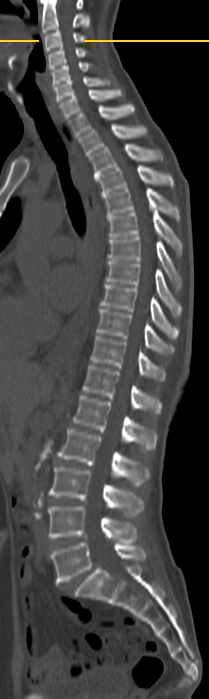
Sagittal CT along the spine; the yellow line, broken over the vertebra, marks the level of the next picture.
The line crosses the C3 vertebral body.
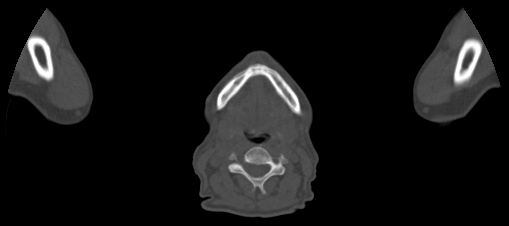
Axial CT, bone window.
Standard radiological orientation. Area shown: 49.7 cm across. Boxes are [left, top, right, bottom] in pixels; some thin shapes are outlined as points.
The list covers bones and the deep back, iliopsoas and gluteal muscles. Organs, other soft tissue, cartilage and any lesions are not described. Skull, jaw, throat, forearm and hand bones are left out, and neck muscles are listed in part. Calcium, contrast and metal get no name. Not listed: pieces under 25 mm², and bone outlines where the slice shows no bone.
On this slice:
C3 vertebra: outline 257,146 266,149 274,163 279,162 280,154 287,160 282,164 284,173 273,174 262,183 264,193 258,187 254,188 244,174 234,173 228,168 230,164 238,163 251,177 262,177 269,172 269,163 247,162 243,157 and [230, 154, 236, 159]
Left humerus: [453, 38, 481, 88]
Right humerus: [27, 35, 54, 82]